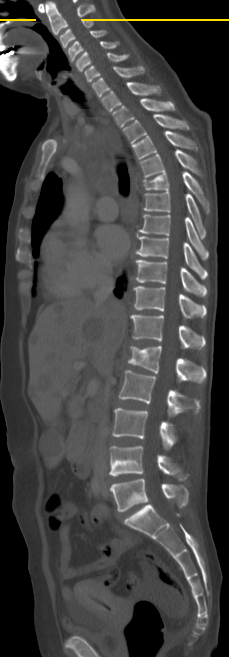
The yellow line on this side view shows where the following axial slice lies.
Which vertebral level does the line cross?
The line crosses the C2 vertebral body.
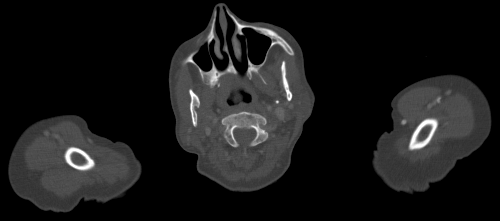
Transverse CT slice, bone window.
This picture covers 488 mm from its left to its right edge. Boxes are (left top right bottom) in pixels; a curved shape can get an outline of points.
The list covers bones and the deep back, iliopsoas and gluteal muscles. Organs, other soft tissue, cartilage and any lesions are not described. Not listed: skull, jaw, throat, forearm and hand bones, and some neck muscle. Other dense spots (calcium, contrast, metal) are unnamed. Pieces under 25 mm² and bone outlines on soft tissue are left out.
C2 vertebra at (222 112 267 147). The left humerus is at (408 118 438 150). The right humerus is at (63 146 95 171).